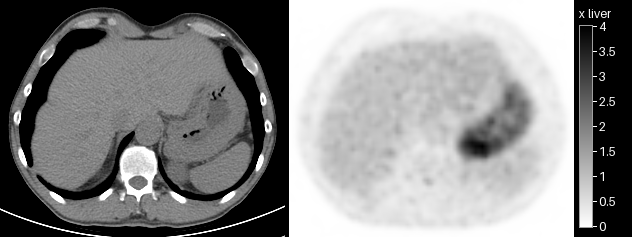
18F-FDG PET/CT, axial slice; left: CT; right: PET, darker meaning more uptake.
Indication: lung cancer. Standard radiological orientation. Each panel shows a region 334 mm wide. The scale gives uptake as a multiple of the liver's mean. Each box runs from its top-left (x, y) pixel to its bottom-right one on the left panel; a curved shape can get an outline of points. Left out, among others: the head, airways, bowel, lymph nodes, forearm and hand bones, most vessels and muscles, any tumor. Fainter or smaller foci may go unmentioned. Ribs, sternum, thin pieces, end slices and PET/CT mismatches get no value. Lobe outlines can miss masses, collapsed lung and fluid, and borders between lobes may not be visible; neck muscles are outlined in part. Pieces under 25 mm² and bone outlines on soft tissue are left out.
Level of the lung bases and upper abdomen.
[{"structure": "left kidney", "location": "(173, 169) to (181, 178)"}, {"structure": "liver", "location": "(33, 34) to (220, 188)", "uptake": "here 1.0 times the whole liver's mean"}, {"structure": "left lower lobe", "location": "outline (227, 47) (235, 51) (240, 63) (252, 75) (263, 123) (262, 145) (256, 163) (248, 177) (234, 187) (252, 163) (255, 139) (248, 101) (227, 64) and outline (159, 162) (166, 177) (181, 191) (199, 196) (211, 196) (230, 190) (224, 195) (210, 200) (186, 197) (173, 190) (168, 184) (159, 169)", "uptake": "mean uptake 0.3 times the liver's"}, {"structure": "right lower lobe", "location": "outline (68, 48) (71, 48) (70, 53) (53, 73) (46, 95) (35, 110) (29, 137) (28, 147) (32, 161) (29, 164) (21, 145) (22, 111) (40, 69) (56, 52) and outline (116, 169) (114, 178) (105, 191) (82, 199) (59, 195) (39, 178) (54, 188) (76, 193) (97, 187) and (117, 133) to (133, 158)", "uptake": "mean uptake 0.3 times the liver's"}, {"structure": "right middle lobe", "location": "(56, 29) to (103, 51)"}, {"structure": "spleen", "location": "(189, 142) to (249, 192)", "uptake": "mean uptake 0.9 times the liver's"}, {"structure": "stomach", "location": "(166, 73) to (244, 161)", "uptake": "mean uptake 1.9 times the liver's away from the focus; in or next to it: peak above 4 times the liver's mean, the top of the scale"}, {"structure": "aorta", "location": "(135, 121) to (160, 145)", "uptake": "mean uptake 0.8 times the liver's"}, {"structure": "inferior vena cava", "location": "(117, 118) to (124, 128)"}, {"structure": "left deep back muscles", "location": "(142, 196) to (208, 219)", "uptake": "mean uptake 0.5 times the liver's"}, {"structure": "right deep back muscles", "location": "(76, 197) to (134, 217)", "uptake": "mean uptake 0.4 times the liver's"}, {"structure": "vertebra", "location": "(120, 147) to (156, 200) and (120, 193) to (124, 199)", "uptake": "mean uptake 0.6 times the liver's"}, {"structure": "right ribs", "location": "(39, 51) to (47, 64) and (24, 84) to (30, 95) and (14, 111) to (20, 124) and (19, 148) to (26, 165) and (99, 189) to (111, 199) and (49, 191) to (63, 202)"}, {"structure": "left ribs", "location": "(260, 93) to (266, 105) and (265, 120) to (271, 132) and (256, 154) to (263, 170) and (220, 191) to (235, 202) and (170, 192) to (186, 202)"}]
Increased uptake over the stomach covers (170, 127) to (220, 158) (peak above 4 times the liver's mean, the top of the scale).